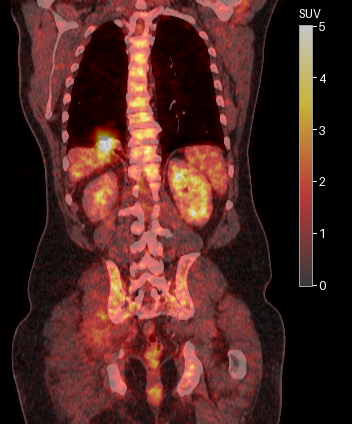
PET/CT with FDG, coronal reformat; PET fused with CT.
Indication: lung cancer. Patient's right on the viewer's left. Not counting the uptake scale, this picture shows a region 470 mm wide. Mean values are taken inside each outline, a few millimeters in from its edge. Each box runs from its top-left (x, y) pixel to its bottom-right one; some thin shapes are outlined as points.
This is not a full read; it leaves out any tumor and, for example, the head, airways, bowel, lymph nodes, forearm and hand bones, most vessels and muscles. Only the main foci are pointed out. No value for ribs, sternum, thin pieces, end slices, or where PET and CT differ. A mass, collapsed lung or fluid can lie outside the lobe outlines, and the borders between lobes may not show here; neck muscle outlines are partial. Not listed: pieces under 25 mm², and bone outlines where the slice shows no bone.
The plane lies in the back part of the trunk.
| Structure | Location | Uptake |
|---|---|---|
| left kidney | (168, 158) to (211, 226) | mean SUV 2.8 |
| right kidney | (82, 173) to (117, 222) | mean SUV 2.1 |
| liver | (68, 148) to (109, 183) | mean SUV 2.2 |
| lower lobe of the left lung | (151, 36) to (224, 162) | mean SUV 0.3 |
| lower lobe of the right lung | (66, 68) to (126, 149) | mean SUV 0.4 |
| upper lobe of the left lung | (156, 17) to (208, 61) | mean SUV 0.4 |
| upper lobe of the right lung | (77, 23) to (126, 74) | mean SUV 0.4 |
| spleen | (184, 146) to (227, 194) | mean SUV 2.1 |
| aorta | (151, 75) to (156, 87) | - |
| left paraspinal muscles | (146, 0) to (159, 7) and (167, 250) to (170, 256) | - |
| right paraspinal muscles | (110, 225) to (137, 267) and (117, 0) to (134, 14) and (126, 272) to (130, 279) | mean SUV 0.9 |
| left gluteus maximus | (223, 298) to (257, 355) and (220, 396) to (245, 423) | mean SUV 0.8 |
| right gluteus maximus | (45, 295) to (104, 423) | mean SUV 0.7 |
| left gluteus medius | (189, 259) to (225, 329) and (224, 325) to (227, 329) | mean SUV 0.9 |
| right gluteus medius | (81, 263) to (109, 316) | mean SUV 1.2 |
| left psoas muscle | (162, 191) to (176, 224) | - |
| left iliac bone | (176, 251) to (199, 318) | mean SUV 2.1 |
| left pelvic bone | (176, 340) to (202, 395) | mean SUV 1.7 |
| right iliac bone | (105, 261) to (123, 324) | mean SUV 2.7 |
| right ischium | (107, 362) to (126, 395) | mean SUV 1.2 |
| right pelvic bone | (117, 349) to (122, 357) | - |
| sacrum | (120, 281) to (179, 322) and (129, 287) to (133, 294) | mean SUV 2.1 |
| left femur | (228, 349) to (245, 378) | mean SUV 0.6 |
| left humerus | (221, 0) to (241, 7) | - |
| left scapula | (196, 0) to (232, 22) | mean SUV 1.4 |
| right scapula | outline (54, 13) (60, 15) (65, 21) (73, 21) (76, 25) (72, 29) (66, 29) (59, 36) (56, 43) (50, 77) (50, 115) (46, 117) (52, 54) (58, 35) and (38, 0) to (53, 8) | mean SUV 0.9 |
| vertebrae (parts of 17 levels) | (135, 0) to (145, 8) and (141, 6) to (161, 22) and (117, 8) to (121, 10) and (129, 11) to (139, 22) and (137, 21) to (150, 38) and (127, 23) to (134, 31) and (129, 38) to (148, 53) and (129, 53) to (147, 68) and (127, 68) to (146, 82) and (126, 83) to (147, 97) and (126, 98) to (150, 112) and (127, 113) to (156, 128) and (127, 129) to (160, 145) and (129, 146) to (159, 162) and (131, 163) to (159, 181) and (149, 184) to (159, 200) and (133, 186) to (137, 196) and (122, 204) to (142, 219) and (153, 204) to (158, 215) and outline (154, 220) (158, 221) (158, 226) (161, 229) (167, 229) (170, 235) (157, 234) (155, 236) (154, 254) (149, 249) (146, 241) (141, 250) (133, 250) (134, 242) (137, 242) (143, 233) (149, 231) (153, 234) and (131, 221) to (136, 232) and (138, 223) to (142, 234) and (157, 242) to (161, 254) and (131, 246) to (133, 252) and (132, 253) to (158, 273) and (159, 261) to (162, 271) and (129, 266) to (133, 275) and (131, 272) to (161, 290) | mean SUV 2.6 |
| right ribs | (115, 21) to (122, 25) and (84, 26) to (93, 37) and (124, 36) to (129, 44) and (75, 47) to (83, 55) and (71, 64) to (78, 70) and (65, 77) to (72, 87) and (63, 94) to (69, 104) and (62, 113) to (67, 121) and (62, 131) to (67, 142) and (63, 158) to (67, 170) and (128, 169) to (130, 175) and (65, 195) to (70, 203) | - |
| left ribs | outline (166, 8) (170, 9) (171, 11) (175, 11) (176, 13) (180, 13) (181, 15) (187, 15) (188, 17) (191, 17) (194, 23) (188, 22) (179, 16) (163, 14) (163, 9) and (151, 24) to (155, 29) and (200, 32) to (207, 38) and (150, 38) to (153, 44) and (208, 47) to (215, 55) and (210, 64) to (217, 72) and (214, 81) to (220, 89) and (217, 96) to (222, 106) and (220, 114) to (225, 125) and (224, 137) to (229, 149) and (229, 167) to (233, 177) and (226, 201) to (231, 209) | - |
Increased uptake in or close to the left kidney lies at (174, 171) to (184, 181), (190, 210) to (195, 215) and (199, 208) to (204, 213); brightest of these: peak above the display maximum of SUV 5. Increased uptake in or close to the right kidney lies at (97, 193) to (100, 196); SUV up to 4.0 here.
There is also increased uptake at (98, 133) to (112, 153) (peak above the display maximum of SUV 5).